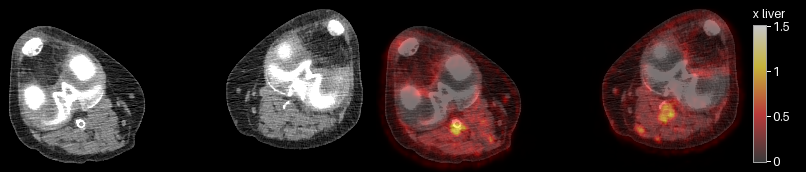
PET/CT with FDG, axial view; CT on the left, PET fused with CT on the right.
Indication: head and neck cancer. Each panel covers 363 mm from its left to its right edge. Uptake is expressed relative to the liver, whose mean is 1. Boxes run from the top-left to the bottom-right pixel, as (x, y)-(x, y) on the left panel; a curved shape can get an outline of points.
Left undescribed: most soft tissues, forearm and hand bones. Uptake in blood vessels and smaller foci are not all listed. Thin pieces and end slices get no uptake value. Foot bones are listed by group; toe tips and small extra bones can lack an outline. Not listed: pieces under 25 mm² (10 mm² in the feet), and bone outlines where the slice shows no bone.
At or near the knees.
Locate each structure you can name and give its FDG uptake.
Outlined structures:
Left femur: (274, 39)-(298, 62) and (333, 69)-(346, 85)
Right femur: (65, 52)-(97, 84) and (23, 82)-(47, 112); mean uptake 0.1 times the liver's
Left patella: (327, 19)-(344, 34)
Right patella: (22, 37)-(42, 55); mean uptake 0.1 times the liver's
Left tibia: (267, 56)-(343, 108); mean uptake 0.1 times the liver's
Right tibia: (34, 80)-(102, 125); mean uptake 0.1 times the liver's